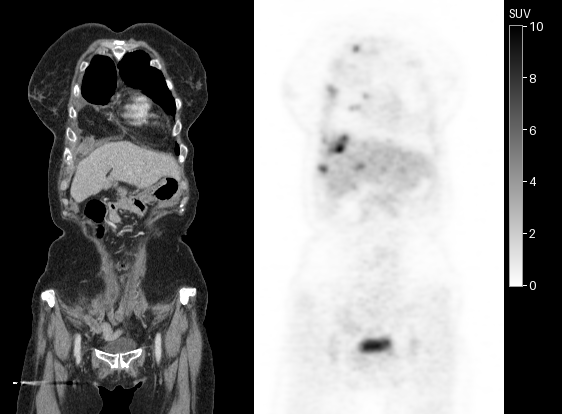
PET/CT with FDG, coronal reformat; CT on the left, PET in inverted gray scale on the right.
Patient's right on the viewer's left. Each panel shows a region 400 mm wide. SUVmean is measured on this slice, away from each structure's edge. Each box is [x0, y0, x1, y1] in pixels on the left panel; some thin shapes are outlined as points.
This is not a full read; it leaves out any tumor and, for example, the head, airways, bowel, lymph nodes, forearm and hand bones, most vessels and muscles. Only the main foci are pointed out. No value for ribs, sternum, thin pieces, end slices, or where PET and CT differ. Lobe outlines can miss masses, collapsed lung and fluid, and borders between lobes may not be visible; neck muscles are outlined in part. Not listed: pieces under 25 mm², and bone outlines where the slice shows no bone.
The plane lies in the front part of the trunk.
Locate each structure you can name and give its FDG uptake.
[{"structure": "bladder", "location": "[104, 337, 135, 352]", "uptake": "SUV up to 9.0 here"}, {"structure": "liver", "location": "[69, 140, 178, 201]", "uptake": "mean SUV 2.4"}, {"structure": "upper lobe of the left lung", "location": "[118, 50, 175, 115] and [175, 144, 178, 153]", "uptake": "mean SUV 0.4"}, {"structure": "upper lobe of the right lung", "location": "[82, 54, 115, 103]", "uptake": "mean SUV 0.7"}, {"structure": "pancreas", "location": "[117, 187, 126, 195]"}, {"structure": "stomach with its contents", "location": "[136, 175, 180, 210]", "uptake": "mean SUV 1.0"}, {"structure": "right ventricle", "location": "[123, 95, 158, 128]", "uptake": "mean SUV 1.3"}, {"structure": "left external iliac or femoral artery", "location": "[155, 332, 160, 358]"}, {"structure": "right external iliac or femoral artery", "location": "[74, 333, 79, 357]"}, {"structure": "left iliopsoas muscle", "location": "[165, 309, 182, 356]", "uptake": "mean SUV 0.7"}, {"structure": "right iliopsoas muscle", "location": "[54, 311, 71, 359]", "uptake": "mean SUV 0.8"}, {"structure": "left pubis", "location": "[120, 348, 140, 367]", "uptake": "mean SUV 1.8"}, {"structure": "left iliac bone", "location": "[180, 287, 194, 304]", "uptake": "mean SUV 0.8"}, {"structure": "right pubis", "location": "[95, 350, 117, 367]", "uptake": "mean SUV 1.8"}, {"structure": "right iliac bone", "location": "[41, 290, 53, 306]", "uptake": "mean SUV 0.8"}, {"structure": "sternum", "location": "[112, 40, 124, 58]"}, {"structure": "right ribs", "location": "[79, 62, 86, 68] and [74, 84, 78, 94] and [69, 107, 75, 116] and [66, 127, 75, 139] and [63, 148, 70, 158]"}, {"structure": "left ribs", "location": "[151, 60, 160, 66] and [166, 80, 172, 88] and [175, 99, 180, 108] and [173, 121, 180, 134] and [180, 144, 186, 160]"}]
There is also increased uptake at [65, 165, 72, 171] (SUV up to 6.2 here), outside the named organs. Uptake is also increased at [74, 135, 93, 153] (SUV up to 9.7 here).